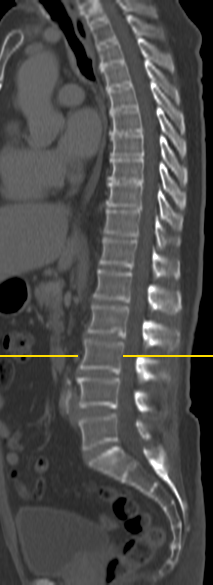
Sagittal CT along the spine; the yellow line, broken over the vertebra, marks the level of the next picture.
The line crosses the L3 vertebral body.
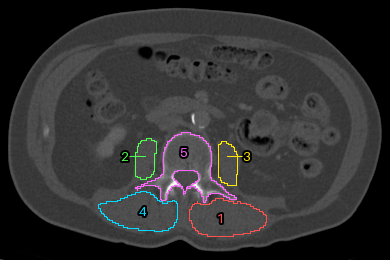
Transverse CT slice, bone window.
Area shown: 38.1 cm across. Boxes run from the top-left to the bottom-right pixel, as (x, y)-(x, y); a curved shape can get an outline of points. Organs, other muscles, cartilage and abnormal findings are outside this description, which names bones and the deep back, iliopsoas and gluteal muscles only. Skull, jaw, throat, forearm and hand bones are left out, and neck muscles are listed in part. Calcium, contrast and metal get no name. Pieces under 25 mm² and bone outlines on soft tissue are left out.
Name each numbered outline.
1: left deep back muscles
2: right psoas
3: left psoas
4: right deep back muscles
5: L3 vertebra
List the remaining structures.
Right rib: (44, 126)-(48, 134)